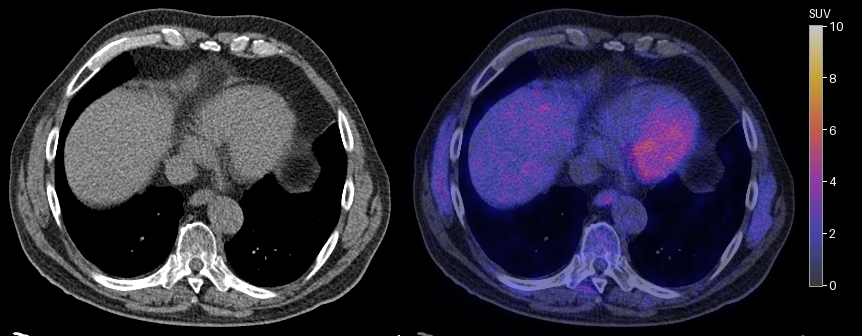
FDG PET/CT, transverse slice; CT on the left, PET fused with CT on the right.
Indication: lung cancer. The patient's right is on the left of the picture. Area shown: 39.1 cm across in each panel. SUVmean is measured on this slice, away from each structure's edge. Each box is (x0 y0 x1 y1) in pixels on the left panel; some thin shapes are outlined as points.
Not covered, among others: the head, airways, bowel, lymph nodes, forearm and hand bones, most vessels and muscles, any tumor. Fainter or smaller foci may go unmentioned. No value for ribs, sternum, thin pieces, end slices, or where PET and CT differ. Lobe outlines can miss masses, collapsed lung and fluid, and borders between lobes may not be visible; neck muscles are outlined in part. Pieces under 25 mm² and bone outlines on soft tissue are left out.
Lower chest and upper abdomen.
Anatomy and uptake:
- Liver: (65 90 170 204); SUVmean 2.3
- Left lower lobe: (225 165 346 286); SUVmean 0.5
- Right lower lobe: (56 127 182 277); SUVmean 0.6
- Right middle lobe: outline 123,53 132,61 132,77 94,98 70,126 62,126 70,102 97,73; SUVmean 0.6
- Left upper lobe: (313 124 346 171); SUVmean 0.6
- Myocardium: (220 102 296 181); SUVmean 3.5
- Right atrium: (177 130 209 161); SUVmean 1.9
- Left ventricle: (239 122 276 163)
- Right ventricle: (188 85 281 144); SUVmean 1.7
- Aorta: (208 196 242 234); SUVmean 1.4
- Inferior vena cava: (165 155 196 183); SUVmean 1.2
- Left deep back muscles: (202 284 246 308); SUVmean 1.0
- Right deep back muscles: (142 282 190 305); SUVmean 1.6
- Sternum: (203 42 218 49)
- Vertebrae (parts of two levels): (163 223 228 291) and (188 278 202 291); SUVmean 1.9
- Right ribs: outline 112,41 116,42 116,49 111,57 107,57 107,51 99,55 92,64 93,67 99,65 98,69 73,94 66,94 68,85 77,73 and (46 130 58 160) and (48 185 59 226) and outline 173,255 175,264 155,285 117,289 103,285 96,278 104,276 117,281 147,278 163,268
- Left ribs: (339 112 352 151) and (342 182 352 209) and outline 334,233 336,233 336,240 332,251 319,268 307,278 316,266 317,256 and outline 218,258 236,279 273,295 256,297 230,286 218,267